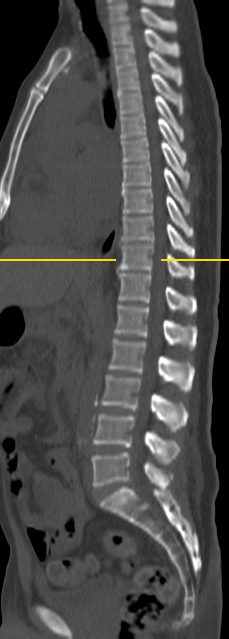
The yellow line on this side view shows where the following axial slice lies.
The line crosses the T11 vertebral body.
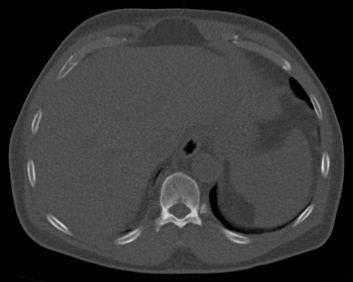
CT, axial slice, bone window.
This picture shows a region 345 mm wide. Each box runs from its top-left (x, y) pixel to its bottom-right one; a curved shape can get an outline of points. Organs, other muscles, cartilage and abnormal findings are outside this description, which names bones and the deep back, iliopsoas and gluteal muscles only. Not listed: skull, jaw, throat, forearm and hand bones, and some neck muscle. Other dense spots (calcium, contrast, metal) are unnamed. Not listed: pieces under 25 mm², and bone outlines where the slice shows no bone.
Anatomy:
T11: (155, 172) to (201, 229)
Left rib 7: (283, 60) to (288, 69)
Left rib 8: (309, 93) to (321, 119)
Left rib 9: (322, 152) to (328, 175)
Left rib 10: (294, 204) to (313, 225)
Left rib 11: (225, 230) to (251, 243) and (200, 205) to (206, 213)
Right rib 7: (58, 56) to (76, 77)
Right rib 8: (32, 109) to (41, 132)
Right rib 9: (28, 160) to (34, 186)
Right rib 10: (46, 213) to (70, 234)
Right rib 11: (114, 228) to (142, 245)
Left paraspinal muscles: (185, 227) to (244, 259)
Right paraspinal muscles: (120, 226) to (176, 259)